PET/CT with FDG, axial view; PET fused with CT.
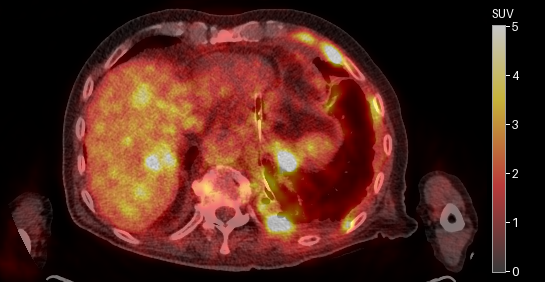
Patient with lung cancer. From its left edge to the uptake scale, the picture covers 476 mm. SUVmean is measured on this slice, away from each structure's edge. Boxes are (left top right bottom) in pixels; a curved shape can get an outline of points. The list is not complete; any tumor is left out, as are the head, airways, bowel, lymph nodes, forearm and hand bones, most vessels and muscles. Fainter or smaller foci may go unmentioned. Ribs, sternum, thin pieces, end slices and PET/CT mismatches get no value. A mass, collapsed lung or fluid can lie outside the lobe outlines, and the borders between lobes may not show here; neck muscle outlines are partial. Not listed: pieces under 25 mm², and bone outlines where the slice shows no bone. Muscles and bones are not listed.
Level of the lung bases and upper abdomen.
Outlined structures:
Liver: (85 58 203 229); SUVmean 2.6 outside the foci
Left lower lobe: (303 80 373 231); SUVmean 1.0
Right lower lobe: (190 150 195 160)
Right middle lobe: outline 156,36 169,36 176,40 166,45 142,46 127,59 119,60 143,39
Left upper lobe: (316 61 346 78)
Spleen: (293 132 330 168); SUVmean 2.7
Myocardium: (245 58 273 92)
Right ventricle: (197 55 258 97); SUVmean 1.5
Aorta: (200 130 239 163); SUVmean 2.1
Inferior vena cava: (182 115 203 132); SUVmean 2.7
Focal uptake in the lower chest or upper abdomen, left of the midline, next to the left deep back muscles, at (267 215 291 231): peak above SUV 5, the top of the scale. Focal uptake in the chest, left of the midline, next to the left upper lobe and a left rib, at (324 45 341 64): peak above SUV 5, the top of the scale. There is a focus of increased uptake in the liver (peak above SUV 5, the top of the scale), at (145 152 174 170). Focal uptake in the liver, at (139 89 146 102): peak SUV 4.3 in this picture.
There is also increased uptake at (277 150 296 172) (peak above SUV 5, the top of the scale).